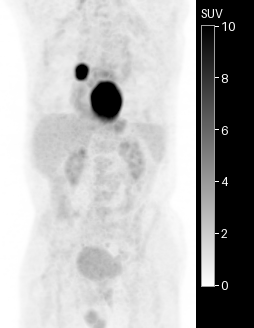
FDG PET maximum intensity projection (MIP), seen from 25° left of the front (left anterior oblique), from the shoulders to the upper thighs; darker means more uptake.
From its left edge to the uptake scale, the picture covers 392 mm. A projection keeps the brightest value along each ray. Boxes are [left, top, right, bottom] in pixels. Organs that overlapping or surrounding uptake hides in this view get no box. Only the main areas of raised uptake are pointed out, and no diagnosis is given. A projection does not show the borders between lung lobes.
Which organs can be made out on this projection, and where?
| Structure | Location | Uptake |
|---|---|---|
| heart | [67, 63, 124, 123] | peak above the display maximum of SUV 10 |
| liver | [30, 111, 111, 181] | around SUV 1.9 as projected |
| spleen | [120, 119, 167, 165] | around SUV 1.7 as projected |
| left kidney | [113, 132, 148, 186] | SUV up to 3.6 here |
| right kidney | [59, 140, 91, 195] | SUV up to 4.4 here |
| bladder | [74, 245, 122, 282] | SUV up to 3.4 here |
There is a focus of increased uptake in the right lung field, in or next to the lower lobe of the right lung (peak above the display maximum of SUV 10), at [73, 61, 90, 81].